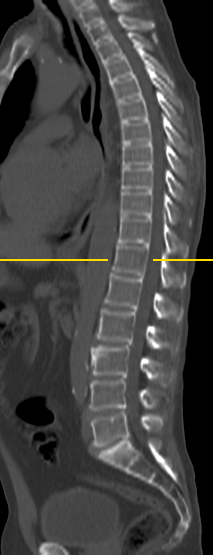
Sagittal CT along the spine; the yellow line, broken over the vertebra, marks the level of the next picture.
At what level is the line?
The line runs through the body of T12.
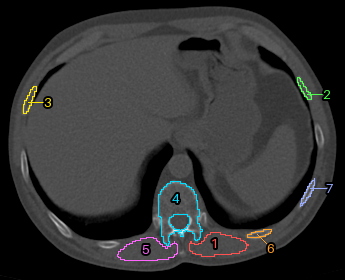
Transverse CT slice, bone window.
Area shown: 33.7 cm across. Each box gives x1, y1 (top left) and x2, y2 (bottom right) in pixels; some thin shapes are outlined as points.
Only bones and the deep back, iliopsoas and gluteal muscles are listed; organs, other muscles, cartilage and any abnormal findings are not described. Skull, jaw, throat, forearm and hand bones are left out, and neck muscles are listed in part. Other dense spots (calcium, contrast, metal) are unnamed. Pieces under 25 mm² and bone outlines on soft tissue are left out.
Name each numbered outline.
1: left deep back muscles
2: left 8th rib
3: right 8th rib
4: T12 vertebra
5: right deep back muscles
6: left 11th rib
7: left 10th rib
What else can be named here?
Left 9th rib: x1=315 y1=123 x2=323 y2=145
Left 12th rib: x1=201 y1=213 x2=206 y2=224
Right 9th rib: x1=21 y1=149 x2=28 y2=179
Right 10th rib: x1=47 y1=211 x2=71 y2=236
Right 11th rib: x1=97 y1=241 x2=119 y2=248
Right 12th rib: x1=153 y1=217 x2=159 y2=227